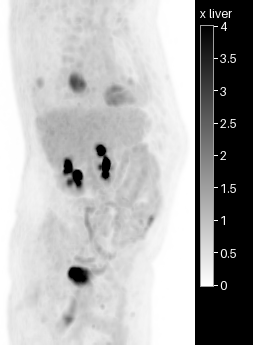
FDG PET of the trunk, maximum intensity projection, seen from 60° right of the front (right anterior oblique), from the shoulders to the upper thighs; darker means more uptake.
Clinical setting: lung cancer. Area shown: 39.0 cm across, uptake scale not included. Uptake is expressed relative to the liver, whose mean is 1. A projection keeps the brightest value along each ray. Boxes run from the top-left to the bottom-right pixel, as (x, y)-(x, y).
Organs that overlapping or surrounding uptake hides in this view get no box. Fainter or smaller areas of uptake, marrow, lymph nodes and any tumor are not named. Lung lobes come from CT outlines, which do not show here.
| Structure | Location | Uptake |
|---|---|---|
| heart | (76, 72)-(150, 114) | peak uptake 2.0 times the liver's mean |
| liver | (36, 104)-(148, 178) | projected value about 1.1 x the liver's mean |
| left kidney | (85, 132)-(119, 193) | peak above 4 times the liver's mean, the top of the scale |
| right kidney | (50, 152)-(88, 198) | peak above 4 times the liver's mean, the top of the scale |
| urinary bladder | (65, 264)-(106, 298) | peak above 4 times the liver's mean, the top of the scale |
Focal uptake in the chest, right of the midline, at (67, 72)-(87, 93): peak uptake 2.9 times the liver's mean.
Further areas of uptake project over the abdomen or pelvis at (65, 317)-(72, 323); peak uptake 2.3 times the liver's mean.